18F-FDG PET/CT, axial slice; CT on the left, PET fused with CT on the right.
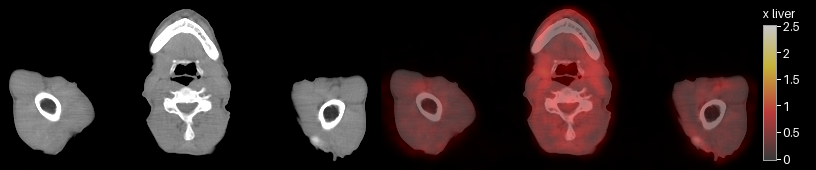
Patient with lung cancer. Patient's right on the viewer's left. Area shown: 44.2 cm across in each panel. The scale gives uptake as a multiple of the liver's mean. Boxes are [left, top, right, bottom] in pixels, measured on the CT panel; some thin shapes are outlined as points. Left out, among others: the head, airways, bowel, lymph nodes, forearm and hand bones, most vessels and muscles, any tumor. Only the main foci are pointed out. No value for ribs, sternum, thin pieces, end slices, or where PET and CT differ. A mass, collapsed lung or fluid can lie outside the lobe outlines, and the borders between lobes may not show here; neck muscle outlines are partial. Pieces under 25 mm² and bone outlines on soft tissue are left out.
Level of the middle cervical spine.
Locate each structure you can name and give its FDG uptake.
[{"structure": "left humerus", "location": "[319, 99, 344, 129]", "uptake": "mean uptake 0.2 times the liver's"}, {"structure": "right humerus", "location": "[35, 92, 60, 120]", "uptake": "mean uptake 0.3 times the liver's"}, {"structure": "cervical vertebrae (parts of two levels)", "location": "[164, 89, 210, 124] and [185, 125, 193, 139]"}]